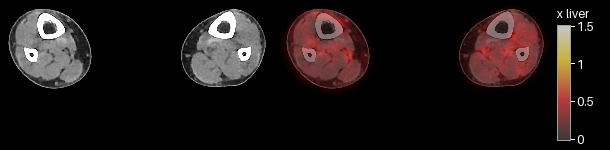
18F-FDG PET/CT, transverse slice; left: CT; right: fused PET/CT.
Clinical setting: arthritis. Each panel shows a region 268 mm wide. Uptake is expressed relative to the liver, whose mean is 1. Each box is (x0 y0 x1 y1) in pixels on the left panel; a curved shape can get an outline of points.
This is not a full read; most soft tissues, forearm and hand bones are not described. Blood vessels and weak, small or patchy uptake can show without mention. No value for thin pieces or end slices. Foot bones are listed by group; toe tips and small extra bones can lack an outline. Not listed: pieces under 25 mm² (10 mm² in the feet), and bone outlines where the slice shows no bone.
Lower legs.
Structures:
- Left fibula: (239 45 251 60)
- Right fibula: (23 47 38 61)
- Left tibia: (209 10 236 38); mean uptake 0.1 times the liver's
- Right tibia: (37 12 64 38); mean uptake 0.1 times the liver's